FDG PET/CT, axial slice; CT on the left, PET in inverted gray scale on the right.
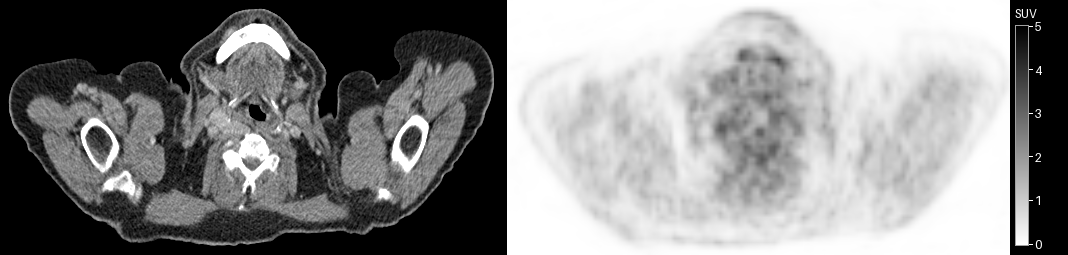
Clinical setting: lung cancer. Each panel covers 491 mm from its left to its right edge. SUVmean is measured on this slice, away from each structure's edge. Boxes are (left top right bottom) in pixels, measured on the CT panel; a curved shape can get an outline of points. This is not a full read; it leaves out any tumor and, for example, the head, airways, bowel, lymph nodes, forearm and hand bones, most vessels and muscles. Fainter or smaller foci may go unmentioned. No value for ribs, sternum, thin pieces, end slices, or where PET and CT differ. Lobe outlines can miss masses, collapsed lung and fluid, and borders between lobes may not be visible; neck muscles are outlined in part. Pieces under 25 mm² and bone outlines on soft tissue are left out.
Level of the middle cervical spine.
Left deep back muscles (part), (259 174 276 198), SUVmean about 2.1. Right clavicle: (134 186 138 195). Left humerus, (391 115 427 173), SUVmean about 0.9. Right humerus, (81 118 118 172), SUVmean about 0.7. Left scapula: (378 189 392 199). Right scapula at (102 173 133 193). The cervical vertebrae (parts of two levels) are at (242 134 266 154) and outline 267,148 268,157 278,155 275,170 263,168 253,180 253,190 248,184 243,191 247,177 238,165 227,167 223,154 227,151 238,154 242,149 244,156 239,159 245,168 255,171 265,161 257,155 264,154, SUVmean about 2.3.